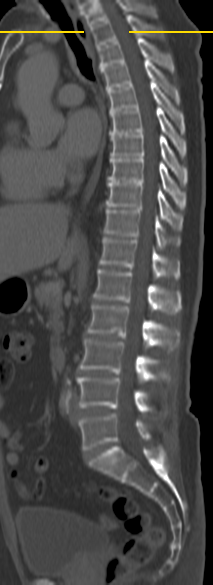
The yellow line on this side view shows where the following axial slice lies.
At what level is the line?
Level: T3.
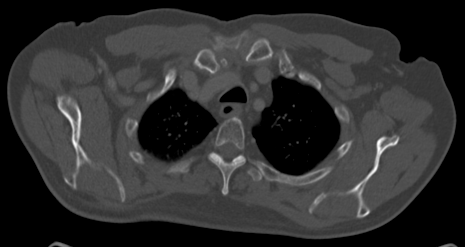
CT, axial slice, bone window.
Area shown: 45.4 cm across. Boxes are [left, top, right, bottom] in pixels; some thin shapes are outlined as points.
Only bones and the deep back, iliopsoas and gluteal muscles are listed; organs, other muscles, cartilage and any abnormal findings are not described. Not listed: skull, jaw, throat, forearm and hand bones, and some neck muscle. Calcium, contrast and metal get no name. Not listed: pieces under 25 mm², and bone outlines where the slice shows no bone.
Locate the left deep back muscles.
At [232, 171, 265, 194].
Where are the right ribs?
At [147, 68, 175, 102] and [126, 120, 137, 136] and [129, 152, 142, 162] and [171, 155, 205, 171].
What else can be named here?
Left clavicle: [245, 38, 274, 61]
Right scapula: outline 60,96 70,96 76,102 81,113 79,143 90,159 104,163 100,167 103,172 110,169 119,176 124,190 122,200 112,176 103,176 87,164 79,169 75,188 66,181 75,170 75,151 71,142 71,125 57,106
Left ribs: [277, 50, 294, 75] and [298, 72, 320, 90] and [335, 107, 348, 122] and [338, 141, 351, 157] and outline 252,157 291,177 331,168 313,182 294,185 263,175 249,161
Part of T4: [248, 167, 260, 180] and [232, 155, 243, 160]
T3 vertebra: [215, 118, 243, 148] and outline 212,152 219,155 226,163 245,160 231,172 225,194 221,191 224,185 223,174 217,164 209,159
Left scapula: outline 393,135 398,136 397,143 382,153 376,171 362,192 369,209 367,214 356,215 358,204 353,195 335,199 336,194 332,191 310,210 316,197 331,185 336,185 339,192 346,192 358,183 373,166 377,140
Right deep back muscles: [188, 166, 220, 190]
Sternum: [209, 34, 251, 52]
Right clavicle: [194, 48, 222, 73]